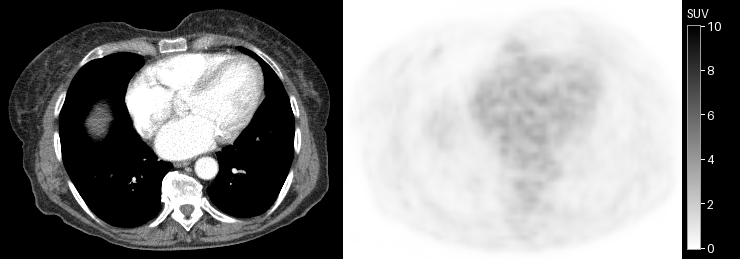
PET/CT with FDG, axial view; left: CT; right: PET, darker meaning more uptake.
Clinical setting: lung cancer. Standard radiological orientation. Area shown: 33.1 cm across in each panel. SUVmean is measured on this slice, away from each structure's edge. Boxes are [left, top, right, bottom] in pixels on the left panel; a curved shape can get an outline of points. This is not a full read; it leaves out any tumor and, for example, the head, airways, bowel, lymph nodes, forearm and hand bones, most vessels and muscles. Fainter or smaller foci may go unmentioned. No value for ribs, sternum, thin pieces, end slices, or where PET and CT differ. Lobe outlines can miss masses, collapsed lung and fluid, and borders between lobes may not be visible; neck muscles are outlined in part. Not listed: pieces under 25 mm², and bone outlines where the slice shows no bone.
Thoracic level.
[{"structure": "left lower lobe", "location": "[207, 91, 293, 217]", "uptake": "SUVmean 0.7"}, {"structure": "right lower lobe", "location": "[59, 95, 172, 227]", "uptake": "SUVmean 0.6"}, {"structure": "right middle lobe", "location": "[67, 53, 143, 100]", "uptake": "SUVmean 0.4"}, {"structure": "left upper lobe", "location": "outline 239,47 252,51 266,62 284,90 267,97 262,65"}, {"structure": "myocardium", "location": "outline 233,56 244,56 258,64 264,78 263,94 247,126 235,137 222,138 220,133 232,127 250,103 254,87 251,71 244,64 234,64 224,71 207,94 187,98 187,95 208,71", "uptake": "SUVmean 1.6"}, {"structure": "left atrium", "location": "[156, 111, 218, 158]", "uptake": "SUVmean 2.6"}, {"structure": "right atrium", "location": "[125, 75, 172, 137]", "uptake": "SUVmean 2.4"}, {"structure": "left ventricle", "location": "[185, 65, 253, 134]", "uptake": "SUVmean 2.3"}, {"structure": "right ventricle", "location": "[150, 53, 230, 97]", "uptake": "SUVmean 2.3"}, {"structure": "aorta", "location": "[194, 158, 218, 180]", "uptake": "SUVmean 2.1"}, {"structure": "left deep back muscles", "location": "[193, 221, 233, 237]", "uptake": "SUVmean 0.9"}, {"structure": "right deep back muscles", "location": "[148, 222, 183, 240]", "uptake": "SUVmean 1.0"}, {"structure": "sternum", "location": "[159, 39, 186, 52]"}, {"structure": "vertebrae (parts of two levels)", "location": "[162, 171, 201, 217] and [174, 216, 199, 229]", "uptake": "SUVmean 2.1"}, {"structure": "right ribs", "location": "[80, 48, 103, 64] and [54, 95, 64, 115] and [54, 133, 61, 160] and [70, 182, 99, 223] and [150, 197, 171, 226]"}, {"structure": "left ribs", "location": "[259, 53, 281, 77] and [291, 98, 298, 117] and [294, 128, 300, 152] and [270, 173, 292, 212] and [201, 198, 233, 222]"}]